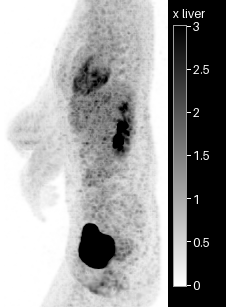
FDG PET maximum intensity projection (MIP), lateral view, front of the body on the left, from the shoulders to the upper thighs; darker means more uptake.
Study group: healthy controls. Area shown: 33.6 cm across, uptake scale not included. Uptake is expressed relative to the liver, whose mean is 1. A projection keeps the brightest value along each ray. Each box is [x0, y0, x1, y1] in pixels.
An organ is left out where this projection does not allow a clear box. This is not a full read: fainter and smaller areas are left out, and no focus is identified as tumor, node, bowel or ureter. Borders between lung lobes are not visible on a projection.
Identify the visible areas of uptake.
Organs that stand out:
Heart: [68, 39, 116, 98]; peak above the display maximum of 3 x liver
Bladder: [77, 229, 118, 270]; peak above the display maximum of 3 x liver
Kidney region: [104, 96, 135, 165]; peak above the display maximum of 3 x liver
There is also increased uptake at [79, 223, 98, 240] on this projection (peak above the display maximum of 3 x liver).